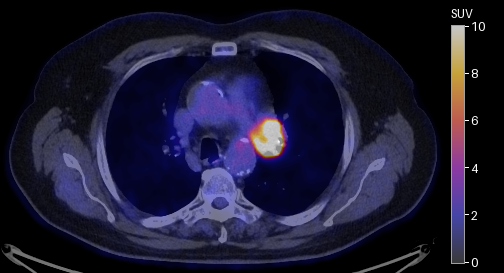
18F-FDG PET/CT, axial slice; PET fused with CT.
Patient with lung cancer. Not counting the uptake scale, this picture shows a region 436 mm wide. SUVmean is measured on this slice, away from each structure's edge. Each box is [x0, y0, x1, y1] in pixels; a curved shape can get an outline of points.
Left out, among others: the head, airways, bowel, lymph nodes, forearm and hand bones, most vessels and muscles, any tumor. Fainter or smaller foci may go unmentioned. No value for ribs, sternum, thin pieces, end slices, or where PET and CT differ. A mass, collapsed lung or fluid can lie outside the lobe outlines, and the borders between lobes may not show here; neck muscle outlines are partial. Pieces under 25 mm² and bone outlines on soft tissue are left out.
Chest.
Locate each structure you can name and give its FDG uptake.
Structures:
Lower lobe of the left lung: [244, 164, 328, 214]; mean SUV 0.7
Lower lobe of the right lung: outline 197,176 199,185 190,202 168,214 157,215 171,202 181,187
Upper lobe of the left lung: [257, 53, 344, 180]; mean SUV 0.7
Upper lobe of the right lung: [106, 58, 203, 214]; mean SUV 0.8
Aorta: [189, 84, 230, 125] and [224, 141, 256, 174]; mean SUV 2.3
Pulmonary artery: outline 237,85 241,88 249,119 268,136 265,145 256,144 234,114 231,90
Left paraspinal muscles: [227, 219, 263, 239]; mean SUV 0.8
Right paraspinal muscles: [179, 219, 217, 239]; mean SUV 1.0
Left scapula: outline 377,159 383,159 382,166 366,175 355,198 334,215 331,224 325,225 326,220 354,196 367,168
Right scapula: outline 64,154 71,155 76,159 88,191 106,206 112,214 113,220 109,220 105,207 87,193 80,172 66,164
Sternum: [212, 42, 236, 55]
Vertebrae (parts of two levels): [209, 169, 227, 174] and [185, 173, 254, 225] and [219, 227, 225, 241]; mean SUV 1.3
Right ribs: [120, 54, 165, 85] and outline 99,136 108,173 119,201 112,195 100,171 97,152 and outline 199,193 200,202 191,206 183,218 159,226 145,226 140,221 181,210 192,203
Left ribs: [279, 48, 325, 74] and [342, 118, 352, 172] and [237, 191, 249, 204] and outline 321,204 323,206 319,211 302,223 290,225 278,221 284,217 307,212 and [251, 207, 260, 216]
There is a focus of increased uptake in the chest, left of the midline, next to the upper lobe of the left lung and the aorta (peak above the display maximum of SUV 10), at [248, 117, 285, 159].